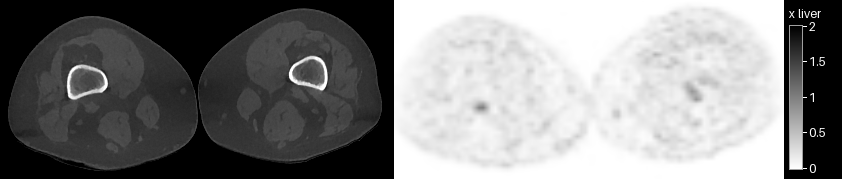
18F-FDG PET/CT, transverse slice (bone window); CT on the left, PET in inverted gray scale on the right.
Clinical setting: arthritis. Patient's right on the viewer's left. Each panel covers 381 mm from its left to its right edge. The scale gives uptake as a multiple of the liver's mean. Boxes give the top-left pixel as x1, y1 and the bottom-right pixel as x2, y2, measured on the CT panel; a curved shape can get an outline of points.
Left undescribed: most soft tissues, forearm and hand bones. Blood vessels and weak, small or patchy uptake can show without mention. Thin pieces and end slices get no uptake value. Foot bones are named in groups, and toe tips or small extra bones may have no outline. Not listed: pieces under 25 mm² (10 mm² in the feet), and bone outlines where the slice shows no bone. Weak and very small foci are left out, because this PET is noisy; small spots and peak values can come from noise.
Thighs.
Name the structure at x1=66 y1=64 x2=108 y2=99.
Right femur, mean uptake 0.2 times the liver's.
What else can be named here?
Left femur: x1=289 y1=54 x2=328 y2=90; mean uptake 0.2 times the liver's